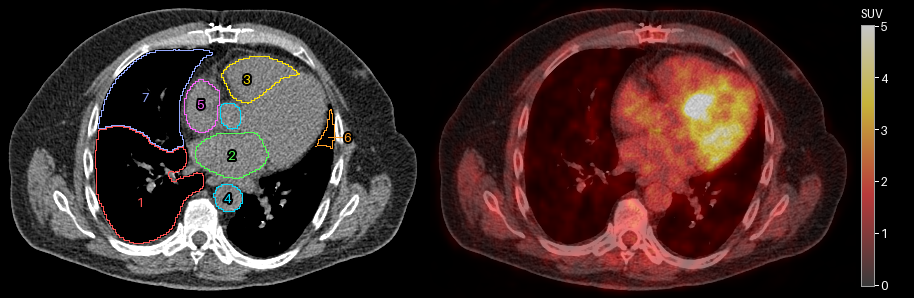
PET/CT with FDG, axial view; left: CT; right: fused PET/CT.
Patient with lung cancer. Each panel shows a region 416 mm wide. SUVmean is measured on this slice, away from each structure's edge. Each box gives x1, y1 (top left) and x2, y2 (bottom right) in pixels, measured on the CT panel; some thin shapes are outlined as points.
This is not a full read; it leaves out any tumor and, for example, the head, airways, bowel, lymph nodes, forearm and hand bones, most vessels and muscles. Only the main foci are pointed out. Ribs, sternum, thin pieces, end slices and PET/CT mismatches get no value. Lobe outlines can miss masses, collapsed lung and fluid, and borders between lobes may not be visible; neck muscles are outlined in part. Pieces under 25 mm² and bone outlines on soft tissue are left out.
Chest.
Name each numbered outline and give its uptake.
1: right lower lobe, SUVmean 0.7
2: left atrium, SUVmean 1.8
3: right ventricle, SUVmean 1.9
4: aorta, SUVmean 1.9
5: right atrium, SUVmean 1.9
6: left upper lobe
7: right middle lobe, SUVmean 0.7
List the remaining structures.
Left lower lobe: x1=227 y1=146 x2=332 y2=257; SUVmean 0.8
Myocardium: outline 297,75 312,79 322,92 325,106 322,126 300,154 286,162 273,163 270,155 294,143 309,126 313,114 312,96 298,85 287,89 265,111 256,111 249,103 281,79; SUVmean 3.9
Left ventricle: x1=241 y1=86 x2=312 y2=154; SUVmean 3.4
Left deep back muscles: x1=201 y1=255 x2=239 y2=275; SUVmean 1.3
Right deep back muscles: x1=156 y1=250 x2=191 y2=268; SUVmean 1.4
Left scapula: outline 355,195 358,198 355,208 340,220 327,237 322,239 322,235 331,229 341,211
Right scapula: outline 56,191 66,198 69,210 79,226 92,233 93,236 81,231 70,215 59,208 53,196
Sternum: x1=204 y1=26 x2=240 y2=43
Vertebrae (parts of two levels): outline 198,200 208,200 214,207 214,240 228,256 229,263 223,262 214,249 204,248 207,233 202,229 196,229 189,236 195,248 186,245 172,254 164,254 183,239 186,209 192,201 and x1=190 y1=252 x2=203 y2=262
Right ribs: x1=113 y1=47 x2=146 y2=77 and x1=89 y1=107 x2=97 y2=137 and x1=84 y1=150 x2=92 y2=177 and x1=86 y1=187 x2=98 y2=219 and outline 179,224 182,227 180,238 157,254 129,254 119,251 110,240 129,246 155,246 171,237
Left ribs: x1=303 y1=55 x2=314 y2=66 and x1=335 y1=115 x2=343 y2=143 and x1=330 y1=159 x2=342 y2=185 and x1=313 y1=200 x2=328 y2=229 and outline 220,228 230,246 252,260 271,260 297,251 286,262 271,268 243,265 233,260 218,241 216,236